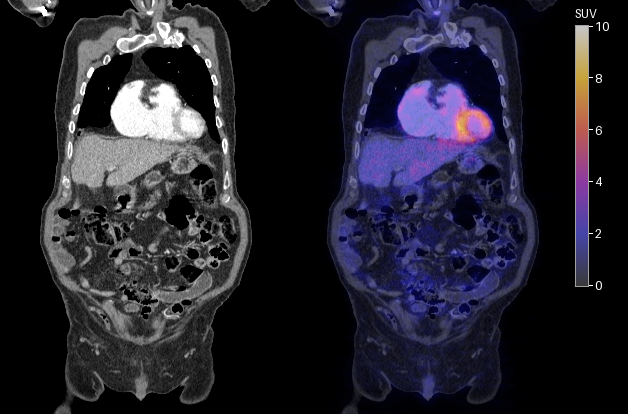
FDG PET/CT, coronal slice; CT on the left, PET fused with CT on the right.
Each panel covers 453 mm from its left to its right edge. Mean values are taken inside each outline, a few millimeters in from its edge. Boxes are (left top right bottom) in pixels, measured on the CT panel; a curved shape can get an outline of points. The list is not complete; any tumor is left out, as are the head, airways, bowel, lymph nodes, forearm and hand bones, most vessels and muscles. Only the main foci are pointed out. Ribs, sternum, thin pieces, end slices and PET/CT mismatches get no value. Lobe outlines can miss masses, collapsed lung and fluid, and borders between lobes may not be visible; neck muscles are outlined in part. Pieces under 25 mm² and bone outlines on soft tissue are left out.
The plane lies in the front part of the trunk.
The gallbladder is at (79 194 94 208), SUVmean about 1.2. Liver, (70 134 184 187) and (73 202 78 208), SUVmean about 2.3. Right middle lobe, (78 84 117 127), SUVmean about 0.5. Left upper lobe outline 182,46 192,47 195,54 203,59 209,72 214,106 213,118 218,140 210,135 205,117 198,109 188,103 177,84 167,78 156,75 142,56 147,50 155,47 178,48: SUVmean about 0.5. Right upper lobe, (86 53 130 86), SUVmean about 0.5. The pancreas is at (138 186 160 206) and (165 181 174 191). Stomach (171 147 196 173) and (118 186 134 208) and (144 170 162 186): SUVmean about 1.6. The myocardium is at (168 106 206 139), SUVmean about 6.3. The right atrium is at (111 86 143 135), SUVmean about 2.4. The left ventricle is at (179 111 201 135), SUVmean about 4.2. The right ventricle is at (140 89 182 141), SUVmean about 2.7. Portal and splenic vein: (107 165 115 170). The pulmonary artery is at (158 83 172 90). Left clavicle (157 22 169 39): SUVmean about 0.9. The sternum is at (128 33 155 50). The right ribs are at (103 55 109 63) and (87 67 92 76) and (79 82 84 93) and (73 104 78 113) and (68 121 73 131) and (67 141 71 156) and (63 175 67 182). The left ribs are at (177 33 184 40) and (194 44 199 52) and (206 59 210 66) and (211 74 216 84) and (213 95 218 106) and (216 116 221 126) and (222 138 226 152) and (224 171 228 186).